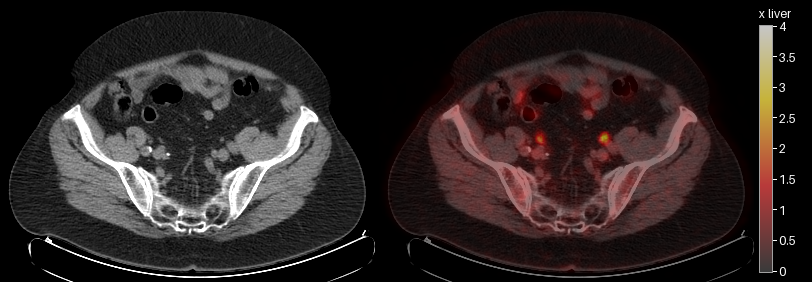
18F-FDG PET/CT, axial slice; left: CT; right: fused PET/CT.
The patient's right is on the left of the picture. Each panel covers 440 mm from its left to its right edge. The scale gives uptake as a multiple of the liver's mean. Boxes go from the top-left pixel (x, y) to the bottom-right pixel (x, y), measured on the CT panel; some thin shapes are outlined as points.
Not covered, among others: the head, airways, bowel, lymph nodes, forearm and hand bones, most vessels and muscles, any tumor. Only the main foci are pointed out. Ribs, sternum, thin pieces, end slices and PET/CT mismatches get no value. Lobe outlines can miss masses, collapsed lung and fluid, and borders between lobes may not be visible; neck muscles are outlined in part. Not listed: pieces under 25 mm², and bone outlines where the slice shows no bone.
The slice passes through the pelvis.
| Structure | Location | Uptake |
|---|---|---|
| left iliac artery | (227, 142) to (236, 152) | - |
| right iliac artery | (141, 146) to (150, 155) | - |
| left iliac vein | (216, 149) to (229, 160) | - |
| right iliac vein | (153, 148) to (163, 158) | - |
| left deep back muscles | (209, 231) to (218, 236) | - |
| left gluteus maximus | (231, 186) to (308, 235) | mean uptake 0.3 times the liver's |
| right gluteus maximus | outline (63, 181) (96, 188) (127, 209) (140, 214) (153, 229) (153, 234) (141, 234) (77, 207) (66, 197) (61, 186) | mean uptake 0.4 times the liver's |
| left gluteus medius | outline (319, 130) (327, 135) (328, 150) (316, 173) (264, 197) (258, 197) (259, 188) (272, 174) (294, 163) (310, 148) | mean uptake 0.3 times the liver's |
| right gluteus medius | outline (53, 134) (61, 135) (81, 158) (119, 181) (124, 193) (117, 195) (93, 182) (63, 175) (51, 151) (50, 139) | mean uptake 0.5 times the liver's |
| left gluteus minimus | outline (308, 126) (312, 129) (312, 135) (303, 152) (291, 162) (273, 169) (296, 151) (303, 131) | - |
| right gluteus minimus | outline (67, 123) (74, 127) (83, 145) (107, 167) (90, 161) (75, 148) (64, 129) | - |
| left iliopsoas | (235, 113) to (298, 161) | mean uptake 0.3 times the liver's |
| right iliopsoas | (89, 122) to (145, 162) | mean uptake 0.4 times the liver's |
| left ilium | outline (301, 107) (313, 112) (317, 120) (305, 125) (298, 146) (292, 154) (264, 172) (249, 201) (234, 218) (232, 192) (242, 169) (252, 163) (269, 160) (287, 147) (301, 117) | mean uptake 0.6 times the liver's |
| right ilium | outline (77, 105) (96, 145) (111, 157) (132, 165) (138, 171) (149, 196) (145, 210) (140, 211) (135, 205) (118, 171) (86, 148) (76, 123) (63, 118) (65, 113) | mean uptake 0.7 times the liver's |
| sacrum | outline (143, 170) (155, 178) (155, 188) (161, 196) (196, 212) (201, 211) (210, 199) (221, 192) (226, 175) (234, 170) (239, 171) (230, 193) (232, 216) (221, 227) (209, 226) (200, 232) (189, 232) (187, 227) (180, 231) (169, 224) (159, 225) (153, 222) (148, 215) (150, 195) (140, 173) | mean uptake 0.4 times the liver's |
There is also increased uptake at (222, 134) to (228, 141) (peak uptake 3.0 times the liver's mean), outside the named organs.